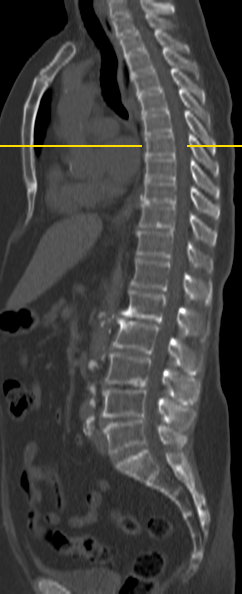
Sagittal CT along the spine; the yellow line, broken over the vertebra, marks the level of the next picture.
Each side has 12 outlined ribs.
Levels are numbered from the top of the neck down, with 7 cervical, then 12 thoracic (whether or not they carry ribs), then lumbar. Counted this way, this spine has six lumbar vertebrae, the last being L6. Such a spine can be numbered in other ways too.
The line crosses the T8 vertebral body.
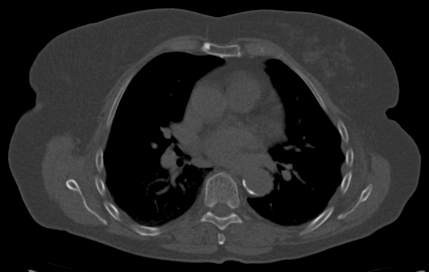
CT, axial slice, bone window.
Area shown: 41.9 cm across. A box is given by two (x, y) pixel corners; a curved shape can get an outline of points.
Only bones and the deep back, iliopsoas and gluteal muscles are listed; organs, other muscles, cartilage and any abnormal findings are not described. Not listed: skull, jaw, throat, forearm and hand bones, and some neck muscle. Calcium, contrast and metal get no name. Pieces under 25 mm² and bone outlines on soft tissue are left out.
Structures:
- Part of T7: (219, 232)-(224, 244)
- T8 vertebra: (205, 172)-(239, 208) and (194, 212)-(242, 228)
- Left 4th rib: (297, 71)-(325, 110)
- Left 5th rib: (339, 123)-(347, 142)
- Left 6th rib: (346, 149)-(351, 167)
- Left 7th rib: (340, 172)-(350, 193)
- Left 8th rib: (300, 208)-(331, 234)
- Right 4th rib: (106, 80)-(128, 125)
- Right 5th rib: (95, 151)-(102, 171)
- Right 6th rib: (95, 178)-(104, 196)
- Right 7th rib: (105, 203)-(121, 221)
- Right 8th rib: (134, 226)-(161, 235)
- Sternum: (202, 43)-(239, 56)
- Left scapula: (339, 185)-(372, 218)
- Right scapula: (66, 179)-(105, 222)
- Left deep back muscles: (228, 226)-(268, 245)
- Right deep back muscles: (177, 225)-(216, 245)